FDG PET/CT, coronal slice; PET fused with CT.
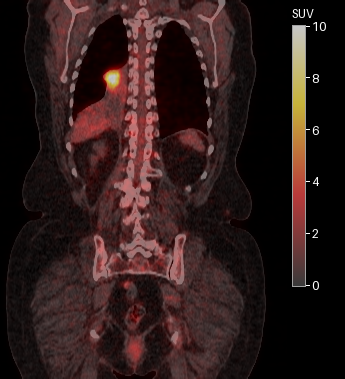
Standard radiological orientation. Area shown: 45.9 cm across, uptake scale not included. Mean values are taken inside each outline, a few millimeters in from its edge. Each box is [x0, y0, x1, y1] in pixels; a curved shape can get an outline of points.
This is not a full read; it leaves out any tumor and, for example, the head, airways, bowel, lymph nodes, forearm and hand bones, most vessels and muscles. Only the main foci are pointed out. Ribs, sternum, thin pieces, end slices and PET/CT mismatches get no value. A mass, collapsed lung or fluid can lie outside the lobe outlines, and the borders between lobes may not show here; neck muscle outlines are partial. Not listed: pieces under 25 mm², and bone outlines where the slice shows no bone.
The plane lies in the back part of the trunk.
Right kidney: [89, 141, 105, 170]. Liver, [70, 109, 111, 142], SUVmean 2.4. The left lower lobe is at [154, 21, 207, 136], SUVmean 0.5. The right lower lobe is at [73, 66, 110, 117], SUVmean 0.5. The right upper lobe is at [79, 15, 127, 76], SUVmean 0.4. The spleen is at [179, 129, 204, 151], SUVmean 1.7. Left deep back muscles [145, 184, 175, 237] and [147, 0, 162, 14]: SUVmean 0.9. Right deep back muscles, [100, 201, 128, 245] and [120, 0, 138, 14], SUVmean 0.8. The left gluteus maximus is at [185, 261, 238, 378], SUVmean 0.6. Right gluteus maximus, [35, 255, 87, 378], SUVmean 0.6. Left gluteus medius [184, 235, 205, 279]: SUVmean 0.7. Right gluteus medius, [79, 235, 94, 275], SUVmean 0.7. Left ilium, [169, 233, 185, 282], SUVmean 1.7. The left ischium is at [170, 330, 178, 344]. Left hip bone at [169, 317, 171, 322]. The right ilium is at [93, 235, 106, 280], SUVmean 1.7. Right ischium: [90, 330, 98, 339]. The sacrum is at [106, 246, 171, 279], SUVmean 1.6. Left scapula at outline 219,0 223,0 224,3 211,23 215,43 216,85 213,85 214,43 209,23 202,20 200,15 202,17 212,17. The right scapula is at outline 64,0 69,0 71,5 73,6 74,8 86,8 85,8 84,10 81,10 80,12 78,12 77,14 76,14 75,16 73,17 73,22 70,28 70,31 69,32 69,37 67,41 67,48 66,49 66,55 67,56 67,65 66,66 66,70 65,71 65,74 66,75 66,80 65,82 62,82 60,77 63,72 63,69 65,67 65,62 66,61 66,45 67,44 67,38 68,37 68,30 70,27 70,23 71,22 71,11 70,9 67,7 66,4 64,3. Vertebrae (parts of 17 levels) [139, 0, 145, 5] and [122, 4, 126, 10] and [134, 8, 148, 18] and [144, 17, 160, 29] and [128, 19, 139, 27] and [132, 28, 136, 38] and [146, 30, 152, 38] and [133, 43, 136, 53] and [146, 43, 149, 52] and [132, 58, 138, 72] and [145, 58, 149, 68] and [132, 71, 138, 85] and [144, 71, 150, 83] and [132, 86, 138, 97] and [145, 86, 149, 97] and [132, 99, 136, 108] and [146, 99, 150, 108] and [131, 113, 136, 123] and [146, 113, 150, 123] and [130, 124, 136, 140] and [145, 126, 152, 140] and [129, 141, 135, 157] and [144, 143, 150, 157] and [140, 159, 160, 187] and [126, 161, 132, 175] and [114, 178, 145, 205] and [146, 182, 150, 190] and [119, 197, 124, 207] and [146, 197, 148, 204] and [126, 203, 142, 222] and [133, 220, 143, 234] and [123, 235, 153, 249]: SUVmean 1.7. Right ribs at [123, 19, 127, 23] and [88, 28, 94, 37] and [126, 30, 131, 37] and [128, 43, 131, 50] and [81, 45, 86, 53] and [128, 56, 132, 65] and [75, 60, 80, 67] and [129, 68, 132, 76] and [72, 71, 77, 80] and [128, 83, 132, 91] and [70, 84, 74, 93] and [127, 98, 131, 104] and [69, 99, 72, 108] and [125, 111, 130, 119] and [69, 116, 71, 125] and [125, 129, 128, 136] and [65, 143, 69, 151] and [123, 150, 126, 155] and [71, 169, 76, 177]. Left ribs at [160, 17, 170, 23] and [178, 21, 190, 29] and [154, 30, 160, 37] and [192, 38, 198, 46] and [151, 43, 156, 50] and [196, 51, 202, 57] and [150, 56, 153, 63] and [201, 64, 205, 70] and [150, 69, 153, 78] and [205, 79, 207, 85] and [150, 81, 153, 89] and [206, 98, 208, 106] and [151, 98, 155, 104] and [153, 113, 157, 121] and [208, 118, 210, 127] and [154, 129, 157, 136] and [208, 146, 212, 155] and [154, 152, 158, 158] and [201, 173, 205, 179] and [186, 186, 190, 190].
There is a focus of increased uptake in the chest, right of the midline, next to the right lower lobe (peak above SUV 10, the top of the scale), at [103, 68, 121, 91].